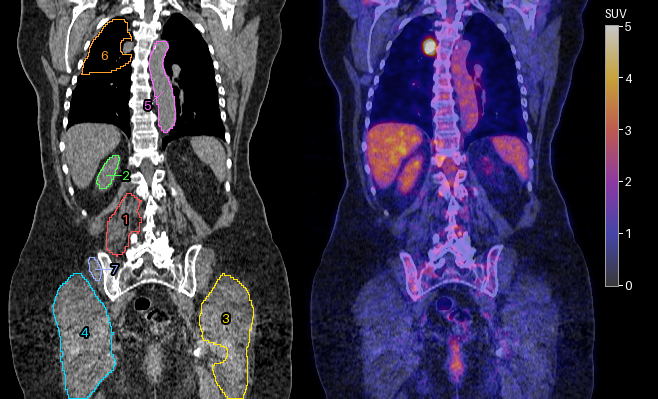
FDG PET/CT, coronal slice; left: CT; right: fused PET/CT.
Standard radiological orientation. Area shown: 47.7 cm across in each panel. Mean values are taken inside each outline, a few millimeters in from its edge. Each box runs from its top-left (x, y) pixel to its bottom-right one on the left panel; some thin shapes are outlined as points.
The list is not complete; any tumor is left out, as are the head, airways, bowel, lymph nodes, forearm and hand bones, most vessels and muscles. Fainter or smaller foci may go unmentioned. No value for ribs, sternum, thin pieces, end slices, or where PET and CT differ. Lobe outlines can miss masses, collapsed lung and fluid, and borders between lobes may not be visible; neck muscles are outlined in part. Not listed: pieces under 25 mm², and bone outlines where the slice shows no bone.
The plane lies in the back part of the trunk.
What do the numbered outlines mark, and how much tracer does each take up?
1: right paraspinal muscles, mean SUV 0.9
2: right kidney, mean SUV 2.8
3: left gluteus maximus, mean SUV 0.7
4: right gluteus maximus, mean SUV 0.7
5: aorta, mean SUV 2.2
6: upper lobe of the right lung, mean SUV 0.7
7: right gluteus medius, mean SUV 0.7
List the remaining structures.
Liver: (65, 124) to (119, 186); mean SUV 2.9
Lower lobe of the left lung: (162, 69) to (223, 147) and (164, 58) to (172, 78); mean SUV 0.8
Lower lobe of the right lung: (67, 62) to (129, 136); mean SUV 0.8
Upper lobe of the left lung: (161, 13) to (213, 74); mean SUV 0.6
Spleen: (191, 137) to (225, 179); mean SUV 2.4
Left paraspinal muscles: (156, 197) to (188, 243); mean SUV 0.8
Left gluteus medius: (196, 249) to (215, 286); mean SUV 0.8
Left iliac bone: (181, 245) to (200, 297); mean SUV 1.5
Left ischium: (194, 348) to (198, 355)
Right iliac bone: (98, 253) to (118, 299); mean SUV 1.9
Sacrum: (116, 257) to (182, 295); mean SUV 1.4
Left humerus: (226, 0) to (236, 5)
Left scapula: (201, 0) to (233, 31); mean SUV 1.2
Right scapula: outline (71, 0) (96, 1) (93, 6) (84, 8) (77, 15) (69, 28) (66, 52) (67, 65) (69, 67) (69, 70) (67, 70) (65, 63) (65, 49) (68, 28) (72, 20) (74, 6); mean SUV 1.1
Vertebrae (parts of 17 levels): (126, 0) to (143, 8) and (154, 0) to (169, 8) and (132, 7) to (143, 18) and (150, 9) to (160, 23) and (137, 22) to (155, 38) and (135, 37) to (152, 51) and (133, 51) to (148, 63) and (132, 64) to (147, 76) and (132, 77) to (148, 89) and (131, 90) to (149, 102) and (133, 103) to (151, 117) and (132, 118) to (153, 134) and (132, 135) to (157, 151) and (133, 152) to (157, 166) and (151, 170) to (163, 198) and (130, 172) to (147, 198) and (136, 184) to (141, 194) and (158, 184) to (164, 194) and (172, 189) to (175, 194) and (145, 195) to (155, 213) and (146, 210) to (153, 226) and (145, 227) to (164, 246) and (132, 234) to (136, 241) and (128, 238) to (167, 259); mean SUV 1.8
Right ribs: (120, 7) to (131, 14) and (97, 19) to (108, 27) and (133, 21) to (138, 25) and (84, 41) to (89, 50) and (78, 60) to (81, 66) and (72, 77) to (76, 83) and (67, 88) to (70, 96) and (65, 101) to (69, 110) and (64, 118) to (66, 126) and (60, 140) to (64, 149) and (129, 157) to (132, 164) and (62, 165) to (67, 171) and (69, 187) to (73, 194) and (82, 210) to (85, 214)
Left ribs: (170, 0) to (171, 5) and (173, 0) to (179, 8) and (162, 11) to (168, 14) and (157, 22) to (160, 29) and (195, 24) to (202, 31) and (208, 45) to (212, 53) and (213, 62) to (216, 68) and (215, 75) to (219, 81) and (219, 86) to (223, 95) and (219, 99) to (223, 106) and (220, 112) to (224, 121) and (225, 133) to (228, 141) and (159, 155) to (162, 162) and (226, 159) to (230, 168) and (225, 182) to (228, 190)
A focus of increased uptake lies in the right lung field, in or next to the upper lobe of the right lung, at (121, 39) to (133, 53); peak above the display maximum of SUV 5.